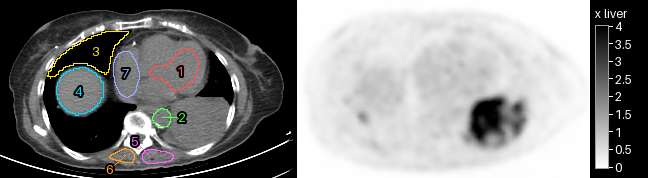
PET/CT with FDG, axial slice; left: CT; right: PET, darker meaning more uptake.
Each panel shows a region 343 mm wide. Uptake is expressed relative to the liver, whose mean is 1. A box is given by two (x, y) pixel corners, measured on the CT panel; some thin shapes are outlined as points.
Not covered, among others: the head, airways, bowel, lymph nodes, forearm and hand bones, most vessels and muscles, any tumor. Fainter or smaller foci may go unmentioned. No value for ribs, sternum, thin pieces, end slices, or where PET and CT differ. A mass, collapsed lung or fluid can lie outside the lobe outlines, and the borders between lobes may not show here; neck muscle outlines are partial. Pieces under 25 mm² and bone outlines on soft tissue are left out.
Lower chest and upper abdomen.
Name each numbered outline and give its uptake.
1: left ventricle, mean uptake 0.8 times the liver's
2: aorta, mean uptake 0.8 times the liver's
3: right middle lobe, mean uptake 0.3 times the liver's
4: liver
5: left deep back muscles, mean uptake 0.5 times the liver's
6: right deep back muscles, mean uptake 0.5 times the liver's
7: right atrium, mean uptake 0.8 times the liver's
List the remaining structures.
Right lower lobe: (43, 77)-(135, 152); mean uptake 0.5 times the liver's
Left upper lobe: (198, 54)-(232, 105); mean uptake 0.5 times the liver's
Myocardium: outline (184, 42) (193, 42) (200, 47) (205, 58) (205, 70) (201, 82) (194, 90) (175, 94) (174, 92) (188, 86) (197, 75) (199, 60) (195, 51) (183, 47) (166, 64) (157, 65) (154, 62) (169, 49)
Left atrium: (139, 78)-(172, 101); mean uptake 0.8 times the liver's
Right ventricle: (130, 34)-(179, 64); mean uptake 0.7 times the liver's
Right scapula: (35, 126)-(45, 135)
Sternum: (118, 19)-(147, 29)
Vertebrae (parts of two levels): (125, 114)-(148, 133) and (145, 117)-(149, 126) and (144, 133)-(150, 142) and (125, 137)-(130, 142) and (124, 142)-(151, 153)
Right ribs: (67, 34)-(83, 46) and (46, 59)-(53, 70) and (38, 81)-(43, 95) and (43, 110)-(49, 129) and (120, 131)-(125, 141) and (63, 147)-(88, 159)
Left ribs: (183, 26)-(191, 33) and (216, 53)-(227, 65) and (231, 76)-(238, 91) and (227, 106)-(234, 126) and (151, 129)-(171, 149) and (187, 143)-(212, 154)
An area of increased uptake lies in the chest, left of the midline, next to the left upper lobe, covering (166, 95)-(228, 147); peak above 4 times the liver's mean, the top of the scale.